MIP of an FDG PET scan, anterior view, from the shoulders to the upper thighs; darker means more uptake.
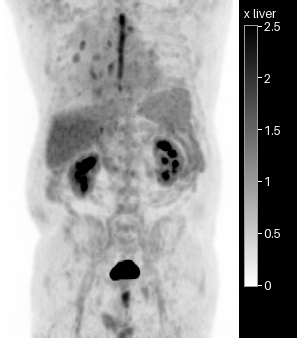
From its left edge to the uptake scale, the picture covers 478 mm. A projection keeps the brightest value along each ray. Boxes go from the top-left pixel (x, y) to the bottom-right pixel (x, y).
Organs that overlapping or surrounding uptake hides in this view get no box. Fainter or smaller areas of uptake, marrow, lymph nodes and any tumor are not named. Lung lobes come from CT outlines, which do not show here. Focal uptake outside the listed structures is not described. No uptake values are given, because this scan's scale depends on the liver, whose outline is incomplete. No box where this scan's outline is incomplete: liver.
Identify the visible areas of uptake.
Left kidney at (149, 134) to (184, 188). Right kidney at (65, 149) to (100, 198). Urinary bladder: (108, 259) to (140, 283).